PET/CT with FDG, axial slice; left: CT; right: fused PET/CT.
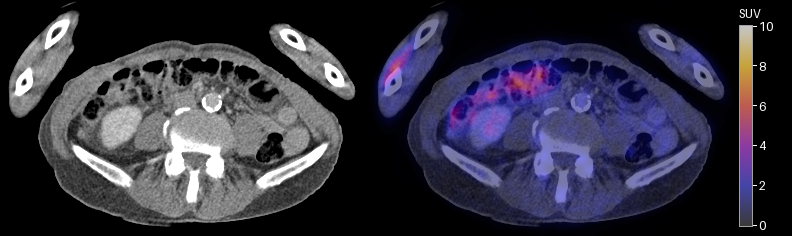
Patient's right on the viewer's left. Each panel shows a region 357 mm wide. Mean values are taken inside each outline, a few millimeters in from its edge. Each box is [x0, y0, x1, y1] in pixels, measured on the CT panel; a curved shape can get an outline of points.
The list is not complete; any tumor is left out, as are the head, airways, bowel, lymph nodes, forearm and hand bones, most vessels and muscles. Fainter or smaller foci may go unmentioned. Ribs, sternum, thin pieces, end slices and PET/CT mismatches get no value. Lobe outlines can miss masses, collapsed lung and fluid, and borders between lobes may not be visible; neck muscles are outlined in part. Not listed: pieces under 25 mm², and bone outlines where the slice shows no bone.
Lower abdomen, at the iliac crests.
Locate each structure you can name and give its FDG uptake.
Anatomy and uptake:
- Right kidney: [100, 106, 142, 147]; mean SUV 2.4
- Aorta: [201, 94, 220, 110]; mean SUV 1.8
- IVC: [175, 92, 193, 105]
- Left paraspinal muscles: [200, 180, 253, 218]; mean SUV 1.0
- Right paraspinal muscles: [132, 171, 187, 213]; mean SUV 0.9
- Left psoas muscle: [234, 117, 262, 153]; mean SUV 1.0
- Right psoas muscle: [134, 112, 165, 148]; mean SUV 0.9
- Left iliac bone: outline 321,143 327,143 327,147 316,161 277,184 258,187 258,178 296,162; mean SUV 1.1
- Right iliac bone: outline 72,145 125,172 131,178 130,185 123,187 107,179 81,161; mean SUV 1.2
- Vertebrae (parts of two levels): [164, 122, 168, 133] and outline 172,131 198,143 219,146 219,156 223,160 222,176 218,176 211,165 206,165 210,154 188,150 180,152 182,161 175,162 168,173 164,157 174,148 and [149, 157, 160, 162] and [172, 163, 183, 174] and [206, 166, 216, 176] and [186, 171, 197, 201]; mean SUV 1.6
Increased uptake in or close to the right kidney lies at [118, 91, 126, 98]; SUV up to 5.0 here.
A focus of increased uptake lies in or next to an elbow, forearm or hand, at [19, 59, 33, 76]; SUV up to 5.5 here.
There is also increased uptake at [139, 69, 175, 92] (SUV up to 5.7 here), outside the named organs.